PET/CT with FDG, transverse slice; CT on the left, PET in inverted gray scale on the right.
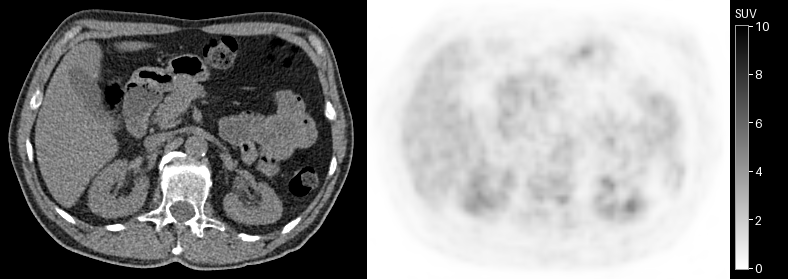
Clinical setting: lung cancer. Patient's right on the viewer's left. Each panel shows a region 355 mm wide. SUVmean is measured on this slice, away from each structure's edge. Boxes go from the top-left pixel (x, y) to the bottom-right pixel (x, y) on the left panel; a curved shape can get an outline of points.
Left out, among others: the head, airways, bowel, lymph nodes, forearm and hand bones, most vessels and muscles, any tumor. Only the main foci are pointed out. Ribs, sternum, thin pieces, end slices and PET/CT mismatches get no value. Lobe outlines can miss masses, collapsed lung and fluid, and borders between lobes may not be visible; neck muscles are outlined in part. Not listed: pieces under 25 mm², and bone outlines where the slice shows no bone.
Abdominal level.
[{"structure": "gallbladder", "location": "(68, 69) to (107, 119)", "uptake": "SUVmean 1.7, similar to the liver"}, {"structure": "left kidney", "location": "(223, 183) to (282, 223)", "uptake": "SUVmean 2.6, above the liver"}, {"structure": "right kidney", "location": "(88, 160) to (148, 217)", "uptake": "SUVmean 2.8, above the liver"}, {"structure": "liver", "location": "(35, 41) to (118, 207) and (117, 41) to (148, 50)", "uptake": "SUVmean 2.0"}, {"structure": "pancreas", "location": "(154, 83) to (204, 128)", "uptake": "SUVmean 1.7, similar to the liver"}, {"structure": "stomach", "location": "(129, 54) to (208, 93)", "uptake": "SUVmean 1.4, below the liver"}, {"structure": "aorta", "location": "(185, 135) to (207, 156)", "uptake": "SUVmean 2.1, similar to the liver"}, {"structure": "inferior vena cava", "location": "(145, 134) to (167, 148)"}, {"structure": "portal and splenic vein", "location": "(180, 104) to (187, 110)"}, {"structure": "left deep back muscles", "location": "(186, 231) to (248, 260)", "uptake": "SUVmean 0.6"}, {"structure": "right deep back muscles", "location": "(91, 226) to (171, 256)", "uptake": "SUVmean 0.6"}, {"structure": "vertebrae (parts of two levels)", "location": "(138, 168) to (223, 236) and (172, 248) to (179, 253)", "uptake": "SUVmean 2.2"}, {"structure": "right ribs", "location": "(31, 95) to (39, 106) and (26, 140) to (31, 159) and (55, 208) to (73, 222) and (106, 224) to (122, 230)"}, {"structure": "left ribs", "location": "(325, 101) to (335, 119) and (329, 157) to (336, 173) and (283, 218) to (299, 231) and (240, 234) to (259, 240)"}]
On PET there is increased uptake at (260, 201) to (267, 210), in or next to the left kidney (peak SUV 4.7 in this picture).